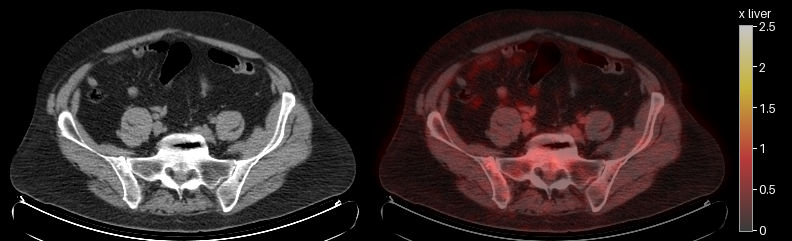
18F-FDG PET/CT, transverse slice; CT on the left, PET fused with CT on the right.
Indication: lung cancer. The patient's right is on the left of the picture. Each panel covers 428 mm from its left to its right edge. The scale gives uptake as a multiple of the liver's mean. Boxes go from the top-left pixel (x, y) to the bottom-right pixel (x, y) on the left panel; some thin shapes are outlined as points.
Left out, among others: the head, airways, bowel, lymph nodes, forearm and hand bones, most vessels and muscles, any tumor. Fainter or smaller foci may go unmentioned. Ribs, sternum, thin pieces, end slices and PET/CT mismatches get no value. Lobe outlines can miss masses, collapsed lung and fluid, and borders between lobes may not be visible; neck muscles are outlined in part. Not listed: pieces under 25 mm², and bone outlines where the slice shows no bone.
Pelvis.
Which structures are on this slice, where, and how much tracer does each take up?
Structures:
Left iliac artery: (210, 118) to (214, 122)
Right iliac artery: (153, 114) to (159, 119)
Left iliac vein: (192, 126) to (213, 141)
Right iliac vein: (152, 123) to (162, 135)
Left deep back muscles: (183, 192) to (214, 211); mean uptake 0.3 times the liver's
Right deep back muscles: (142, 188) to (174, 212); mean uptake 0.3 times the liver's
Left gluteus maximus: outline (276, 177) (282, 180) (278, 188) (247, 206) (240, 206) (240, 200) (244, 195); mean uptake 0.3 times the liver's
Right gluteus maximus: (87, 182) to (121, 206); mean uptake 0.3 times the liver's
Left gluteus medius: outline (298, 112) (304, 113) (309, 123) (308, 150) (305, 156) (297, 163) (245, 189) (247, 178) (257, 164) (286, 144); mean uptake 0.3 times the liver's
Right gluteus medius: outline (60, 138) (106, 164) (117, 177) (120, 189) (114, 189) (69, 160) (58, 145); mean uptake 0.3 times the liver's
Left iliacus: outline (277, 100) (280, 103) (280, 115) (273, 136) (253, 153) (243, 155) (239, 146) (264, 124) (272, 104); mean uptake 0.3 times the liver's
Left psoas: (214, 112) to (243, 140); mean uptake 0.3 times the liver's
Right psoas: (120, 109) to (151, 144); mean uptake 0.3 times the liver's
Right iliacus: (88, 140) to (124, 155)
Left ilium: outline (284, 93) (293, 96) (294, 104) (286, 118) (280, 142) (249, 169) (236, 202) (228, 211) (224, 211) (217, 194) (219, 187) (233, 174) (236, 162) (252, 158) (271, 141) (281, 115); mean uptake 0.4 times the liver's
Right ilium: outline (65, 111) (69, 112) (78, 134) (88, 145) (103, 155) (123, 157) (139, 188) (140, 199) (136, 207) (130, 207) (123, 199) (122, 183) (107, 160) (62, 135) (58, 121); mean uptake 0.5 times the liver's
Sacrum: (127, 147) to (235, 197); mean uptake 0.6 times the liver's
Vertebra: (164, 134) to (197, 141)